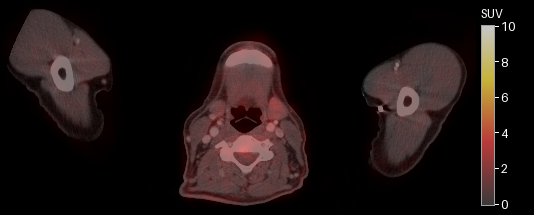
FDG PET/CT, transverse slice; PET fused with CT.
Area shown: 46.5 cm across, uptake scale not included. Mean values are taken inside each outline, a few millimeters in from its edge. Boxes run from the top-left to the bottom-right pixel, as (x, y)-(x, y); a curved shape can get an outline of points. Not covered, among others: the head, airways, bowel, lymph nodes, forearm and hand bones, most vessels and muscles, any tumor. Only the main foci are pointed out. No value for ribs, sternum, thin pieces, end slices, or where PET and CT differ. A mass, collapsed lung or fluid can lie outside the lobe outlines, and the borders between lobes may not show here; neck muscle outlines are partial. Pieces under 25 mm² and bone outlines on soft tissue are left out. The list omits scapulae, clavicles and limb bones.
Level of the middle cervical spine.
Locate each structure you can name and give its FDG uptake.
[{"structure": "cervical vertebrae (parts of two levels)", "location": "(220, 135)-(271, 173) and (215, 141)-(225, 146) and (222, 144)-(228, 151)", "uptake": "SUVmean 1.9"}]